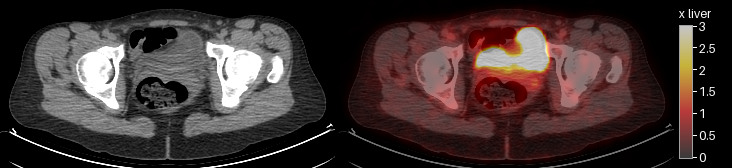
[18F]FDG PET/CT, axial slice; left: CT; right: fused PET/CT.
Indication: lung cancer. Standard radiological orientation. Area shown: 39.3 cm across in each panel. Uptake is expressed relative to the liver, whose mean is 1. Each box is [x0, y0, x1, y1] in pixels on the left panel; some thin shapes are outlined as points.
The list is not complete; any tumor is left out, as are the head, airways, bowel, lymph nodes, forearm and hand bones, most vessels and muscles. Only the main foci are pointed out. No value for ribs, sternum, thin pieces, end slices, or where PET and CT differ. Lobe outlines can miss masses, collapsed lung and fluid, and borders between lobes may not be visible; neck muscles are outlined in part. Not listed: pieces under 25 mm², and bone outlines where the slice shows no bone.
The slice passes through the pelvis.
Structures:
Bladder: [138, 34, 207, 69]; peak above the display maximum of 3 x liver
Left femoral artery: [221, 29, 227, 35]
Right external iliac or femoral artery: [102, 30, 108, 36]
Left femoral vein: [216, 33, 223, 39]
Right external iliac or femoral vein: [108, 33, 116, 41]
Left gluteus maximus: outline 279,83 287,86 290,95 289,105 284,110 234,130 193,136 186,133 185,124 190,117 199,115 215,118 234,113; about 0.3 x liver
Right gluteus maximus: [44, 86, 152, 136]; about 0.3 x liver
Right gluteus medius: [34, 41, 60, 85]; about 0.3 x liver
Right gluteus minimus: [56, 56, 70, 79]
Left iliopsoas muscle: [230, 29, 252, 45]; about 0.3 x liver
Right iliopsoas muscle: [76, 29, 103, 45]; about 0.3 x liver
Left acetabulum, superior pubic ramus and ischium: [207, 43, 246, 107]; about 0.5 x liver
Right pelvic bone around the acetabulum: [85, 45, 123, 108]; about 0.5 x liver
Left femur: [225, 49, 261, 85] and [268, 57, 282, 81]; about 0.3 x liver
Right femur: [76, 51, 111, 86]; about 0.2 x liver